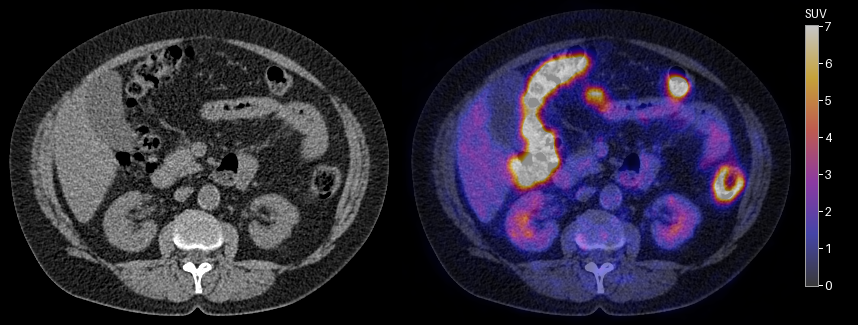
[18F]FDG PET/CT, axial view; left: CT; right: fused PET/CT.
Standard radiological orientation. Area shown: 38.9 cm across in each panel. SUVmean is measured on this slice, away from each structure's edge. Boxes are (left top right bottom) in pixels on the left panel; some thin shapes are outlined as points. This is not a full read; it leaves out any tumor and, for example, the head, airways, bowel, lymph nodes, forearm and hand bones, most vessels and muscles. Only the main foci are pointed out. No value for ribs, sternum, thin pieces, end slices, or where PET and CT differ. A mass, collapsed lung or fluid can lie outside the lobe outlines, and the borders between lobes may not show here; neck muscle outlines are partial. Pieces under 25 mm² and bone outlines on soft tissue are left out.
The slice passes through the abdomen.
Gallbladder, (86 73 131 149), SUVmean 0.8. Left kidney (249 193 297 248): SUVmean 2.4. Right kidney (103 190 156 251): SUVmean 2.8. The liver is at (52 81 116 221), SUVmean 1.9. The pancreas is at (169 147 200 175), SUVmean 1.4. The aorta is at (197 184 219 209), SUVmean 1.5. Inferior vena cava: (174 187 193 200). Left deep back muscles (204 267 268 300): SUVmean 0.7. Right deep back muscles, (126 269 191 298), SUVmean 0.7. The left psoas is at (224 226 236 257). Right psoas, (158 226 171 255), SUVmean 1.0. Vertebra: (175 238 206 248) and (183 263 210 292).
On PET there is increased uptake at (117 215 125 223), in or next to the right kidney (peak SUV 4.8 in this picture).
There is also increased uptake at (310 166 342 201), (265 75 287 100) and (184 88 203 109) (highest among them: peak above SUV 7, the top of the scale), outside the named organs. Uptake is also increased at (106 53 187 189) (peak above SUV 7, the top of the scale).